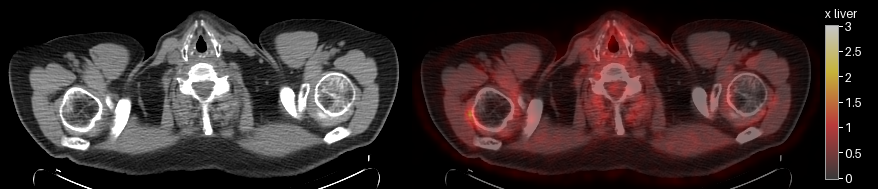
18F-FDG PET/CT, transverse slice; left: CT; right: fused PET/CT.
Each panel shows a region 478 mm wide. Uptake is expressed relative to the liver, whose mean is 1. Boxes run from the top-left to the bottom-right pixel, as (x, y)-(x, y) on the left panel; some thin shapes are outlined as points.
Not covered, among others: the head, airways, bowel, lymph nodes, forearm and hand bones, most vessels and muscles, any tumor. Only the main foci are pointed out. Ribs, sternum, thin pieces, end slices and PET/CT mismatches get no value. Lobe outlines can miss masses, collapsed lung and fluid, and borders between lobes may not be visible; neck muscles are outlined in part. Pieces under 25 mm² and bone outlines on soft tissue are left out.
Middle of the neck.
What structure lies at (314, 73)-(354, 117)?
Left humerus, about 0.2 x liver.
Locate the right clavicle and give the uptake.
At (110, 99)-(129, 134); about 0.6 x liver.
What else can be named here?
Left paraspinal muscles (part): (213, 101)-(236, 130); about 0.7 x liver
Right paraspinal muscles (part): (173, 100)-(196, 128); about 0.7 x liver
Left scapula: (296, 85)-(309, 118) and (325, 127)-(348, 142) and (314, 109)-(327, 118)
Cervical vertebrae (parts of three levels): (192, 64)-(211, 72) and outline (191, 69) (197, 73) (212, 69) (218, 78) (227, 76) (227, 89) (223, 92) (218, 90) (202, 105) (197, 98) (182, 92) (179, 87) (177, 78) (186, 81) and outline (218, 91) (221, 93) (215, 94) (207, 103) (207, 114) (211, 128) (211, 132) (207, 134) (203, 129) (203, 105)
Right scapula: (63, 137)-(88, 149) and (106, 97)-(114, 114)
Left clavicle: (280, 88)-(297, 117)
Right humerus: (60, 87)-(102, 131); about 0.2 x liver
Focal uptake in the right arm or shoulder, at (56, 111)-(59, 116): up to 1.6 x liver.